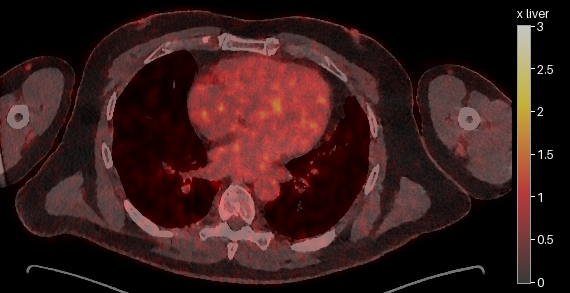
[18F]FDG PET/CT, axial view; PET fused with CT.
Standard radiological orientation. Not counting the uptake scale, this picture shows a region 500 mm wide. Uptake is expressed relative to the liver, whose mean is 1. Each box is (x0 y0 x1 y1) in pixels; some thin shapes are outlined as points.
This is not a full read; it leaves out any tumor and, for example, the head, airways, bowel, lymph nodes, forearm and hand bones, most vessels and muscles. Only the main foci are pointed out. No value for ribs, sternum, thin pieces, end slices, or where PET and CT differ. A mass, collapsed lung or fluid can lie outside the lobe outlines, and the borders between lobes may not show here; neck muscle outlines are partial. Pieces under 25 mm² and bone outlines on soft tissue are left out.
The slice passes through the chest.
[{"structure": "lower lobe of the left lung", "location": "(265 158 361 237)", "uptake": "about 0.3 x liver"}, {"structure": "lower lobe of the right lung", "location": "(112 137 217 226)", "uptake": "about 0.3 x liver"}, {"structure": "middle lobe of the right lung", "location": "(113 51 195 145)", "uptake": "about 0.2 x liver"}, {"structure": "upper lobe of the left lung", "location": "(302 95 369 185)", "uptake": "about 0.3 x liver"}, {"structure": "heart muscle", "location": "outline 308,72 322,78 330,90 330,118 313,148 291,154 286,147 307,138 320,118 321,90 317,84 306,80 291,89 273,108 254,109 286,79", "uptake": "about 1.0 x liver"}, {"structure": "left atrium", "location": "(214 130 285 174)", "uptake": "about 0.8 x liver"}, {"structure": "right atrium", "location": "(188 81 242 138)", "uptake": "about 0.8 x liver"}, {"structure": "left ventricle", "location": "(251 81 320 146)", "uptake": "about 0.9 x liver"}, {"structure": "right ventricle", "location": "(220 58 308 112)", "uptake": "about 0.9 x liver"}, {"structure": "aorta", "location": "(253 177 280 200)", "uptake": "about 0.8 x liver"}, {"structure": "left paraspinal muscles", "location": "(237 243 283 265)", "uptake": "about 0.3 x liver"}, {"structure": "right paraspinal muscles", "location": "(180 236 225 259)", "uptake": "about 0.3 x liver"}, {"structure": "left humerus", "location": "(459 106 481 130)", "uptake": "about 0.2 x liver"}, {"structure": "right humerus", "location": "(6 105 28 128)", "uptake": "about 0.2 x liver"}, {"structure": "sternum", "location": "(229 35 263 53)"}, {"structure": "vertebrae (parts of two levels)", "location": "(218 186 255 222) and (212 224 268 246) and (201 232 206 237) and (227 244 237 259)", "uptake": "about 0.6 x liver"}, {"structure": "right ribs", "location": "(143 43 170 63) and (107 93 114 120) and (103 146 113 169) and outline 123,200 161,229 176,234 153,235 141,228 132,219"}, {"structure": "left ribs", "location": "(321 56 347 82) and (368 107 376 137) and (365 166 377 197) and (289 232 333 251)"}]